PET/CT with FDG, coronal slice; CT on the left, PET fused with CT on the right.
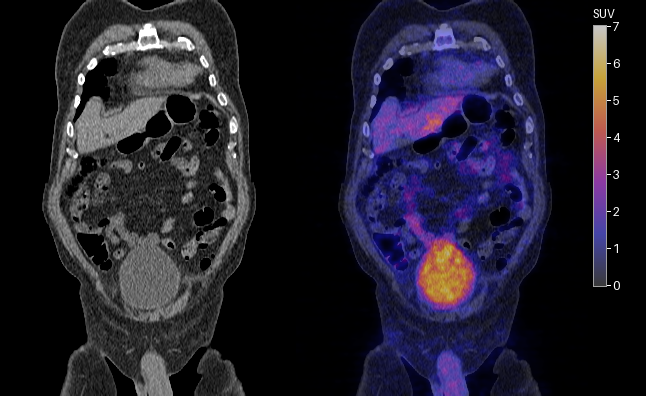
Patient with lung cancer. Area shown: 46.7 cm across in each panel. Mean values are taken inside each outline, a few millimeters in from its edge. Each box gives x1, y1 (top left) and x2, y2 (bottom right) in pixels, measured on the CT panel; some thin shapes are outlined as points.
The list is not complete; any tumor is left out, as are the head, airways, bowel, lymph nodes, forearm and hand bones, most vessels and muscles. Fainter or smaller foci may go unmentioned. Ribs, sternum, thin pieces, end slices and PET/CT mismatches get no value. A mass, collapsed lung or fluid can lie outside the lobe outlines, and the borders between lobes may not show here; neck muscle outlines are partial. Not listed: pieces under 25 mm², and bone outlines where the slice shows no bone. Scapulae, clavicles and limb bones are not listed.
The plane lies in the front part of the trunk.
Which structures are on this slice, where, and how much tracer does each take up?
| Structure | Location | Uptake |
|---|---|---|
| liver | x1=75 y1=98 x2=165 y2=153 | SUVmean 2.2 |
| right lower lobe | x1=74 y1=114 x2=77 y2=117 | - |
| right middle lobe | outline 105,60 113,60 116,66 113,74 102,73 105,79 103,87 107,90 105,97 99,93 89,95 81,105 80,112 76,113 87,73 | - |
| stomach | outline 177,94 182,94 193,101 198,113 191,121 182,125 175,123 166,136 161,138 154,136 136,151 119,153 115,149 117,141 144,128 147,120 158,112 164,101 | SUVmean 0.4; in or next to it: peak SUV 4.3 in this picture |
| myocardium | x1=185 y1=64 x2=198 y2=76 | - |
| right ventricle | x1=136 y1=56 x2=191 y2=87 | SUVmean 1.5 |
| sternum | x1=137 y1=24 x2=158 y2=50 | - |
| right ribs | x1=103 y1=47 x2=108 y2=53 and x1=87 y1=58 x2=95 y2=68 and x1=78 y1=73 x2=83 y2=83 and x1=74 y1=96 x2=79 y2=108 and x1=67 y1=122 x2=71 y2=134 | - |
| left ribs | x1=181 y1=38 x2=193 y2=50 and x1=200 y1=56 x2=208 y2=67 and x1=210 y1=75 x2=214 y2=85 and x1=218 y1=94 x2=226 y2=104 and x1=230 y1=116 x2=237 y2=130 | - |
There is increased uptake at x1=123 y1=242 x2=175 y2=303 (peak SUV 6.4 in this picture).